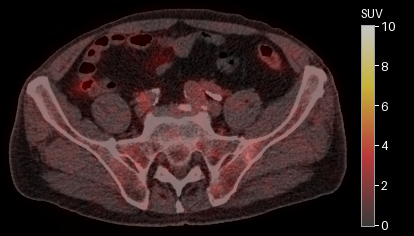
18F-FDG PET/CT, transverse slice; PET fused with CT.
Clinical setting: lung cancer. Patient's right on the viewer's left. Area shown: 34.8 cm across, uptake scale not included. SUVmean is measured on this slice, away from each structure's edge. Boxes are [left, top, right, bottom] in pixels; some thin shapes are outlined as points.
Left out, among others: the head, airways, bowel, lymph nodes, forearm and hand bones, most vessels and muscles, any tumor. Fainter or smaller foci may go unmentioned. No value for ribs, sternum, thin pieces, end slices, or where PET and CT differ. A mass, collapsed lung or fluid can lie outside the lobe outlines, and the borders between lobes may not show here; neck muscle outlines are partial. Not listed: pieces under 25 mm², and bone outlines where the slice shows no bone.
The slice passes through the pelvis.
Structures:
Left iliac artery: [185, 81, 203, 102] and [204, 81, 223, 100]; SUVmean 1.5
Right iliac artery: [134, 89, 159, 102]
Left iliac vein: [199, 100, 221, 116]
Right iliac vein: [134, 103, 146, 117]
Left deep back muscles: [185, 184, 206, 210]; SUVmean 0.5
Right deep back muscles: [151, 184, 173, 211]; SUVmean 0.8
Left gluteus maximus: [237, 169, 307, 203]; SUVmean 0.6
Right gluteus maximus: outline 43,172 58,172 103,187 121,201 123,210 111,210 93,200 65,193 43,179; SUVmean 0.6
Left gluteus medius: outline 322,100 330,106 323,153 312,159 288,163 261,176 248,177 251,167 273,147 289,140 311,122; SUVmean 0.8
Right gluteus medius: outline 28,114 41,118 60,140 96,161 109,174 109,182 94,182 45,162 39,149 28,139 25,128; SUVmean 0.8
Left iliopsoas: [224, 77, 301, 134]; SUVmean 0.7
Right iliopsoas: [57, 94, 129, 139]; SUVmean 0.7
Left ilium: outline 307,64 318,67 326,75 323,94 289,134 271,143 250,164 226,202 211,205 207,189 213,175 233,159 245,140 269,134 288,116 296,103; SUVmean 1.4
Right ilium: outline 40,75 47,77 62,113 79,132 91,140 109,141 113,153 141,175 149,191 146,208 128,202 119,184 96,155 60,133 43,117 28,93 28,84; SUVmean 1.1
Sacrum: [110, 114, 244, 179] and outline 159,167 166,169 179,181 183,180 191,169 198,167 201,177 185,183 177,196 172,183 154,177; SUVmean 1.1